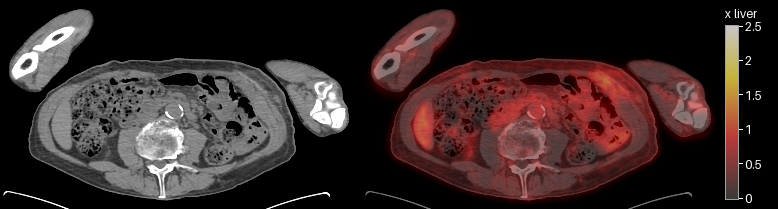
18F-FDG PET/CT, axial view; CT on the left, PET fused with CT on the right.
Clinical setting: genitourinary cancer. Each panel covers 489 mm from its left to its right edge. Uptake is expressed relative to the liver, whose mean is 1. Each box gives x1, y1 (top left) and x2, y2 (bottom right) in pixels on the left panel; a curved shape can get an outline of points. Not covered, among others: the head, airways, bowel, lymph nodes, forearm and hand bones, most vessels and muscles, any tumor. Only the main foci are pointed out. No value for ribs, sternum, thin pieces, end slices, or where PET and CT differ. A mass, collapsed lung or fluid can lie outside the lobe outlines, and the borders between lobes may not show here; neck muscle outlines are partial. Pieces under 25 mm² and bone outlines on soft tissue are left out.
Abdomen.
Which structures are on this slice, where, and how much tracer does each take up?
| Structure | Location | Uptake |
|---|---|---|
| right kidney | x1=104 y1=149 x2=112 y2=157 | - |
| liver | x1=51 y1=97 x2=72 y2=151 | mean uptake on this slice 0.9 times the whole liver's mean |
| aorta | x1=165 y1=104 x2=182 y2=119 | mean uptake 0.8 times the liver's |
| inferior vena cava | x1=142 y1=111 x2=157 y2=121 | mean uptake 0.8 times the liver's |
| left deep back muscles | x1=166 y1=172 x2=209 y2=194 | mean uptake 0.3 times the liver's |
| right deep back muscles | x1=109 y1=175 x2=157 y2=194 | mean uptake 0.3 times the liver's |
| left psoas | x1=185 y1=130 x2=203 y2=162 | mean uptake 0.2 times the liver's |
| right psoas | x1=118 y1=129 x2=137 y2=165 | mean uptake 0.2 times the liver's |
| left humerus | x1=312 y1=90 x2=339 y2=124 | mean uptake 0.2 times the liver's |
| vertebra | x1=138 y1=125 x2=183 y2=160 and outline 175,162 193,168 195,171 182,166 174,166 171,171 164,174 164,197 159,197 161,194 159,178 150,171 150,167 161,169 | mean uptake 0.3 times the liver's |